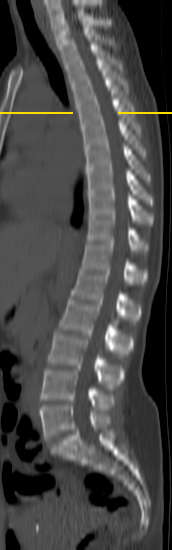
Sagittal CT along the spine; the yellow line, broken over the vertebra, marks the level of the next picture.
The line runs through the body of T6.
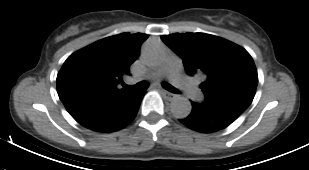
Axial CT, soft-tissue window.
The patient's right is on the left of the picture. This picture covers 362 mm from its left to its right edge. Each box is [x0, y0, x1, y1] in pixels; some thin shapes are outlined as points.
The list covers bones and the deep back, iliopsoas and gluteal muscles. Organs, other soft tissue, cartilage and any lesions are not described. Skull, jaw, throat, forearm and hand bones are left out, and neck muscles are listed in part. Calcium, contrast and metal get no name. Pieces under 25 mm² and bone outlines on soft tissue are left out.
Anatomy:
T6 vertebra: [142, 92, 163, 115] and [139, 121, 167, 134]
Left 2nd rib: [196, 28, 215, 34]
Left 3rd rib: [245, 46, 255, 58]
Left 4th rib: [258, 69, 262, 84]
Left 5th rib: [251, 92, 260, 109]
Left 6th rib: [223, 117, 243, 134]
Right 2nd rib: [108, 31, 116, 35]
Right 3rd rib: [59, 53, 69, 64]
Right 4th rib: [51, 70, 56, 81]
Right 5th rib: [51, 89, 58, 102]
Right 6th rib: [62, 111, 76, 127]
Sternum: [146, 24, 169, 34]
Left scapula: [227, 101, 276, 146]
Right scapula: [33, 104, 84, 145]
Left deep back muscles: [158, 128, 187, 145]
Right deep back muscles: [124, 129, 150, 146]